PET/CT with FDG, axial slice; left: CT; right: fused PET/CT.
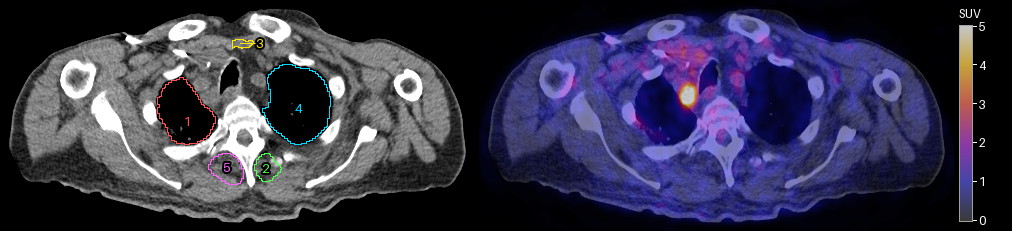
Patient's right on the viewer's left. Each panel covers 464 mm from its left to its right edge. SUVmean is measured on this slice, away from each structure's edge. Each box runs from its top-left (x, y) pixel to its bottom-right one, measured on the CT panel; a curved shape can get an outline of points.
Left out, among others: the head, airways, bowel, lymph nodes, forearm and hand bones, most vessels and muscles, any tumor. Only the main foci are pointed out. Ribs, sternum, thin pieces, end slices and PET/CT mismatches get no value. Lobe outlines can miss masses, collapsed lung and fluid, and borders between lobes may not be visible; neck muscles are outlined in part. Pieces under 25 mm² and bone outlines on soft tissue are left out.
Level of the thoracic inlet.
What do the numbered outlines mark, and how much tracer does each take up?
1: right upper lobe, SUVmean about 0.7
2: left deep back muscles, SUVmean about 0.8
3: left thyroid lobe
4: left upper lobe, SUVmean about 0.6
5: right deep back muscles, SUVmean about 0.7
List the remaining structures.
Right thyroid lobe: (220, 39) to (231, 48)
Left clavicle: (250, 15) to (290, 41); SUVmean about 0.8
Right clavicle: (168, 20) to (205, 39); SUVmean about 0.7
Left humerus: (394, 69) to (421, 100); SUVmean about 0.7
Right humerus: (60, 60) to (96, 97); SUVmean about 0.8
Left scapula: outline (364, 126) (375, 130) (373, 138) (370, 141) (362, 142) (357, 147) (350, 160) (335, 177) (322, 184) (307, 186) (306, 184) (309, 181) (339, 167) (349, 158) (359, 133)
Right scapula: outline (103, 92) (120, 120) (131, 152) (157, 173) (180, 183) (180, 187) (154, 176) (132, 156) (118, 133) (100, 125) (91, 107); SUVmean about 0.6
Vertebrae (parts of three levels): (224, 97) to (260, 121) and outline (241, 122) (255, 122) (258, 138) (263, 141) (263, 147) (250, 165) (253, 177) (250, 186) (244, 165) (235, 153) (229, 149) (211, 153) (216, 144) (227, 140) (230, 125) and (274, 157) to (281, 163); SUVmean about 1.1
Right ribs: (165, 67) to (183, 79) and (144, 104) to (155, 123) and outline (222, 119) (226, 125) (225, 132) (208, 150) (201, 150) (189, 158) (174, 158) (165, 152) (165, 148) (190, 147) (208, 140)
Left ribs: (290, 54) to (313, 66) and (330, 77) to (343, 98) and (259, 117) to (270, 130) and (321, 120) to (338, 143) and (284, 154) to (294, 159)
There is a focus of increased uptake in the chest, right of the midline, next to the right upper lobe (peak over SUV 5, where the scale ends), at (200, 83) to (217, 107).